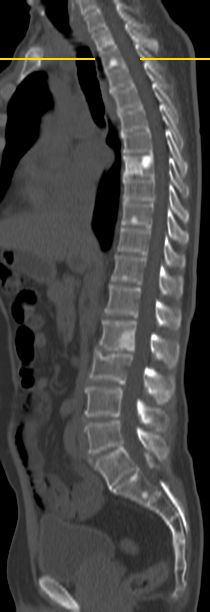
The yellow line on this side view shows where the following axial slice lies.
The line crosses the T3 vertebral body.
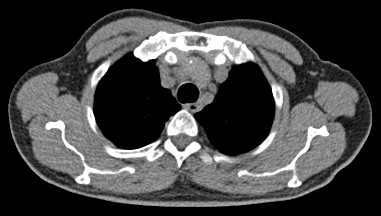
Axial CT, soft-tissue window.
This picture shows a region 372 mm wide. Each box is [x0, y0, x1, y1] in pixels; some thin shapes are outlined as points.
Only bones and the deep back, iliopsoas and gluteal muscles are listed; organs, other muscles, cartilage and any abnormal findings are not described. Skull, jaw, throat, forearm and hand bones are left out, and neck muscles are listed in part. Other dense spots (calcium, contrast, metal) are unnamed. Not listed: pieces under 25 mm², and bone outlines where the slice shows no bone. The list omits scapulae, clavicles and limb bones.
Structures:
T3: [167, 110, 196, 135] and [168, 145, 199, 164]
Part of T4: [148, 150, 161, 160] and [164, 141, 175, 149] and [187, 142, 198, 149] and [202, 154, 210, 161]
Left rib 1: [230, 40, 254, 64]
Left rib 2: [271, 82, 282, 107]
Left rib 3: [253, 132, 274, 153]
Left rib 4: [214, 155, 225, 159]
Right rib 1: [133, 36, 159, 61]
Right rib 2: [92, 63, 108, 87]
Right rib 3: [87, 108, 95, 131]
Right rib 4: [106, 141, 160, 156]
Sternum: [169, 31, 221, 51]
Left paraspinal muscles: [186, 156, 214, 176]
Right paraspinal muscles: [147, 154, 175, 179]